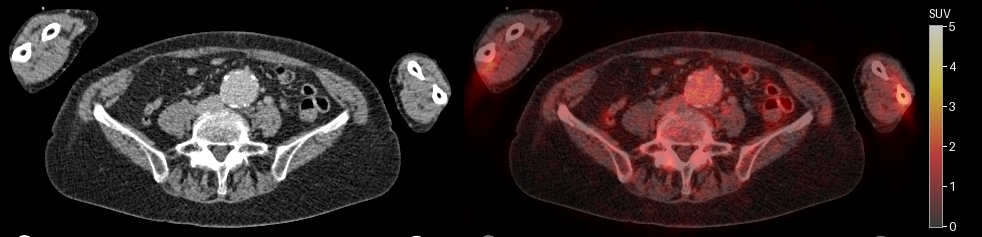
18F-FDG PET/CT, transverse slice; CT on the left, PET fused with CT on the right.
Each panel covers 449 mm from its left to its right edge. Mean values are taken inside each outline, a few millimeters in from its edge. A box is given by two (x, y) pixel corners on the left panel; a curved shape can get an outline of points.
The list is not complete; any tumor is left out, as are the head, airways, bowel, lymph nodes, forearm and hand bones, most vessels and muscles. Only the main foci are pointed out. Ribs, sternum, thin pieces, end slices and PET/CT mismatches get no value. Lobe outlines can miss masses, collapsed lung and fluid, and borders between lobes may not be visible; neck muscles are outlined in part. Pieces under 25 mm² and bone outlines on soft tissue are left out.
Level of the iliac crests.
Outlined structures:
Aorta: (221, 72)-(257, 105); SUVmean 1.8
Left deep back muscles: (228, 170)-(270, 200); SUVmean 0.7
Right deep back muscles: (168, 166)-(215, 202); SUVmean 0.6
Left gluteus medius: (290, 132)-(341, 169); SUVmean 0.6
Right gluteus medius: outline (101, 126) (109, 127) (137, 144) (146, 155) (149, 168) (141, 168) (114, 148) (102, 136); SUVmean 0.6
Left psoas: (253, 106)-(280, 134); SUVmean 0.8
Right psoas: (159, 103)-(192, 134); SUVmean 0.7
Right iliacus: (134, 130)-(154, 143)
Left ilium: outline (344, 110) (349, 113) (346, 122) (299, 146) (287, 163) (283, 179) (276, 180) (271, 174) (271, 166) (278, 147) (287, 146) (331, 123); SUVmean 1.1
Right ilium: outline (94, 103) (100, 104) (116, 123) (163, 153) (167, 174) (161, 182) (155, 179) (153, 167) (137, 143) (94, 117); SUVmean 0.9
Vertebra: outline (222, 113) (227, 117) (237, 117) (246, 127) (247, 139) (266, 144) (266, 151) (247, 154) (231, 166) (223, 181) (224, 193) (219, 193) (218, 172) (196, 163) (197, 157) (188, 156) (176, 147) (193, 137) (193, 129) (205, 115); SUVmean 1.3